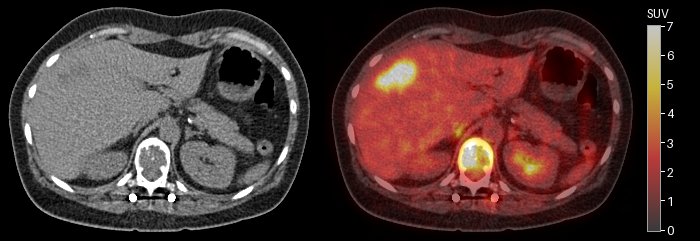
FDG PET/CT, transverse slice; left: CT; right: fused PET/CT.
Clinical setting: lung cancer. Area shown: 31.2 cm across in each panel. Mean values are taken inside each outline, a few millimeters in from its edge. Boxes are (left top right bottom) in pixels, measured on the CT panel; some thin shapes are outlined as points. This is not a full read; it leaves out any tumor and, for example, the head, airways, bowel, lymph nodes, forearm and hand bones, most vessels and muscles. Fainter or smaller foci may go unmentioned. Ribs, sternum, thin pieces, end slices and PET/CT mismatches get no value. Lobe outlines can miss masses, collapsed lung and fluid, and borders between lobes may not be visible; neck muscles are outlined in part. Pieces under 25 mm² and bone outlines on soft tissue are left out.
Abdominal level.
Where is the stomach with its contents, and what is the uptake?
At (212 44 262 99); mean SUV 0.9.
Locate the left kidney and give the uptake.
At (180 140 236 187); mean SUV 2.6.
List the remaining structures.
Right adrenal: (128 122 145 135)
IVC: (138 110 156 121)
Spleen: (241 162 268 183)
Vertebra: (131 137 171 193); overlapped by the focus
Right ribs: (47 54 59 64) and (29 85 36 96) and (24 124 31 143) and (117 173 131 184) and (51 176 71 190)
Pancreas: (191 99 253 152); mean SUV 1.8
Right kidney: (84 151 127 180)
Left ribs: (281 67 290 78) and (291 99 296 112) and (278 147 287 163) and (177 182 187 190) and (234 187 253 198)
Aorta: (158 120 179 141); mean SUV 1.9
Left paraspinal muscles: (155 193 214 215); mean SUV 1.4
Portal or splenic vein: (134 82 143 90) and (194 119 202 129)
Left adrenal: (184 127 200 138)
Liver: (31 39 210 178); mean SUV 2.4
Right paraspinal muscles: (95 188 145 210); mean SUV 1.1
On PET there is increased uptake at (192 155 216 174), in or next to the left kidney (SUV up to 6.2 here).
There is a focus of increased uptake over the spine (peak above the display maximum of SUV 7), at (136 138 170 170).
There is also increased uptake at (53 59 93 91) (peak above the display maximum of SUV 7).